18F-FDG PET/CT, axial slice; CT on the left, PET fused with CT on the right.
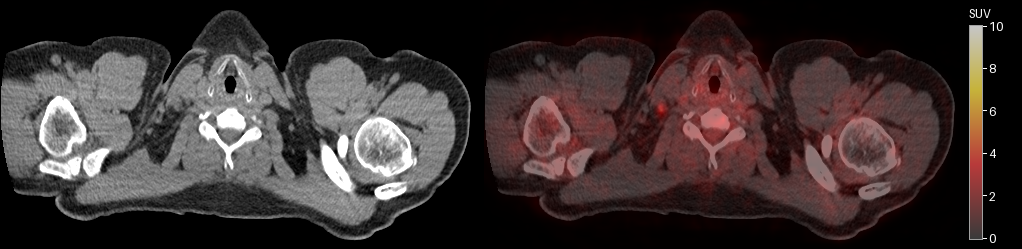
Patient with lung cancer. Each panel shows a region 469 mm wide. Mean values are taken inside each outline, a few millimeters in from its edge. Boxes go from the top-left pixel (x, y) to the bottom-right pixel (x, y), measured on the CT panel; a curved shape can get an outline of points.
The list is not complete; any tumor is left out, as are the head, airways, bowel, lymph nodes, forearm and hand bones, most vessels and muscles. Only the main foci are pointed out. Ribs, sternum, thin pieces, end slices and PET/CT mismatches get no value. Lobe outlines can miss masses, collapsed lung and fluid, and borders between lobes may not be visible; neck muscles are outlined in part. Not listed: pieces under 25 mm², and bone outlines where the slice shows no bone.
Middle of the neck.
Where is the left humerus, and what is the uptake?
At (354, 117) to (413, 176); mean SUV 0.8.
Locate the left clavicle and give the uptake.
At (321, 145) to (352, 190); mean SUV 0.7.
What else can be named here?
Right paraspinal muscles (part): (189, 147) to (216, 171); mean SUV 1.4
Left paraspinal muscles (part): (237, 149) to (263, 177); mean SUV 1.1
Right humerus: (39, 96) to (85, 159); mean SUV 1.4
Cervical vertebrae (parts of two levels): (217, 109) to (243, 128) and (200, 112) to (210, 119) and outline (203, 121) (213, 127) (217, 137) (228, 146) (237, 143) (244, 133) (254, 127) (260, 130) (260, 135) (254, 140) (244, 140) (231, 150) (231, 168) (226, 152) (218, 141) (201, 134) (200, 124); mean SUV 2.1
Right scapula: (40, 154) to (81, 178); mean SUV 1.1
Right clavicle: (83, 149) to (109, 175); mean SUV 1.0
Left scapula: (375, 182) to (405, 199) and (337, 136) to (347, 164); mean SUV 0.6